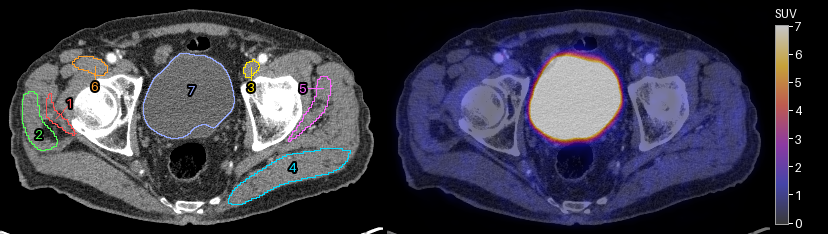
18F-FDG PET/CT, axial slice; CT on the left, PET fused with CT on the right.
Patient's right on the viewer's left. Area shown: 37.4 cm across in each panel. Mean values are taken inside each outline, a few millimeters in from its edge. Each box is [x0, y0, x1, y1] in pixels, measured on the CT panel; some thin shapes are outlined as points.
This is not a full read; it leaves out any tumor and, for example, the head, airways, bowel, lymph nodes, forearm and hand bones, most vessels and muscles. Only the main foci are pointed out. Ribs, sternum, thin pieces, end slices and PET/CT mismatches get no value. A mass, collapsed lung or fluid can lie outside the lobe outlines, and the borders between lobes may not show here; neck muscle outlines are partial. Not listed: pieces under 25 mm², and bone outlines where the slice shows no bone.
Pelvic level.
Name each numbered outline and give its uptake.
1: right gluteus minimus
2: right gluteus medius, SUVmean 0.9
3: left external iliac or femoral vein
4: left gluteus maximus, SUVmean 0.8
5: left gluteus minimus, SUVmean 0.7
6: right iliopsoas, SUVmean 0.9
7: urinary bladder, peak above SUV 7, the top of the scale
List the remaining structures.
Left external iliac or femoral artery: [259, 53, 267, 63]
Right external iliac or femoral artery: [106, 53, 116, 63]
Right external iliac or femoral vein: [117, 59, 131, 70]
Right gluteus maximus: [34, 153, 159, 209]; SUVmean 0.7
Left gluteus medius: [291, 82, 355, 149]; SUVmean 0.9
Left iliopsoas: [262, 53, 308, 75]; SUVmean 0.6
Left ilium and acetabulum: [242, 76, 301, 150]; SUVmean 0.6
Right ilium and acetabulum: [77, 74, 142, 155]; SUVmean 0.5
Sacrum: [174, 201, 204, 212] and [209, 198, 219, 203] and [162, 198, 171, 206]
Right femur: [73, 84, 117, 128]; SUVmean 0.4